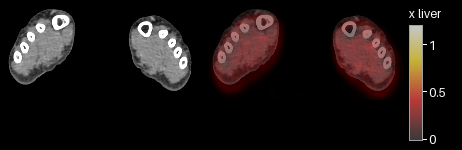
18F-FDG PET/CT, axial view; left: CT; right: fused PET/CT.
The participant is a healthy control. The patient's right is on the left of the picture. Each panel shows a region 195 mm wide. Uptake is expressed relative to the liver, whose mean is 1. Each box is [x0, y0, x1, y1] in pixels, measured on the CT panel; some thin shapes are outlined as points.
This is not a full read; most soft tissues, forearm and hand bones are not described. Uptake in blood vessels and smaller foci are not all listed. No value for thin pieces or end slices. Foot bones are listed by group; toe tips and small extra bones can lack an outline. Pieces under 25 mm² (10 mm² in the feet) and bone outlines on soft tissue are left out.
Ankle or foot level.
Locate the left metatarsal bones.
At [168, 38, 186, 68] and [138, 21, 152, 36] and [159, 30, 167, 38].
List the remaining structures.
Right metatarsal bones: [14, 32, 34, 63] and [52, 15, 68, 30] and [36, 23, 44, 32]